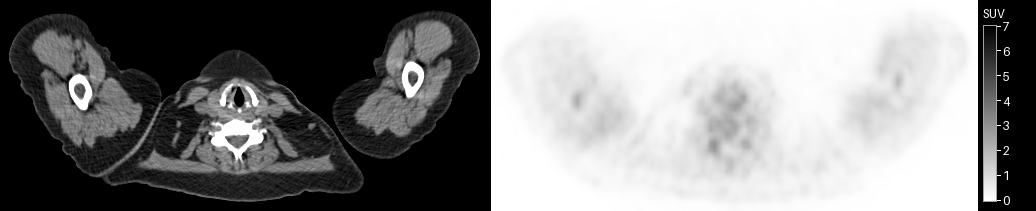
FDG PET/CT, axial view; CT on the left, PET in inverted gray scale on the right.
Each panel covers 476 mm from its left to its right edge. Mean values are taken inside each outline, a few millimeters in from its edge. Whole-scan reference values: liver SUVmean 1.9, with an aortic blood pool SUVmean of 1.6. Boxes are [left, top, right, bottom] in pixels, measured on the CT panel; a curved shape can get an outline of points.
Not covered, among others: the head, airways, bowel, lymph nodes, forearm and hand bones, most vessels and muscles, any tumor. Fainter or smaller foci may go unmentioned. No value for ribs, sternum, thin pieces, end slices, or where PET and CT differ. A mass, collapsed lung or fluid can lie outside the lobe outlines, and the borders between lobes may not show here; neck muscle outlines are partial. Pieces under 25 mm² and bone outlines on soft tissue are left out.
The slice passes through the lower neck.
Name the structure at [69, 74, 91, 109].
Right humerus, SUVmean 1.1.
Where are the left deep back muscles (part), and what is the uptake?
At [246, 147, 271, 168]; SUVmean 1.1.
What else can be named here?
Cervical vertebra: [209, 119, 265, 160]; SUVmean 2.2
Left humerus: [402, 61, 423, 97]; SUVmean 1.0
Right deep back muscles (part): [203, 149, 228, 166]; SUVmean 1.1
A focus of increased uptake lies in the lower neck, right of the midline, next to the spine and the right deep back muscles, at [219, 146, 225, 150]; peak SUV 3.0 in this picture. At the edge of a vertebra, degenerative change or muscle can take up FDG; infection, inflammation or a tumor can look the same.